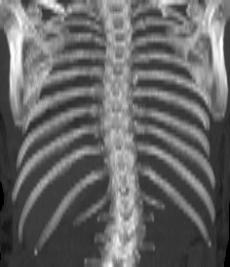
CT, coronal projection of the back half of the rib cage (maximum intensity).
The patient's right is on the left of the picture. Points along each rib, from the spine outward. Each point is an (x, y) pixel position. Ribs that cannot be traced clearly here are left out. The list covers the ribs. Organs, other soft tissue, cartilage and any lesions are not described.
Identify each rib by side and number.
Right 1st rib: (83, 2) (63, 10)
Right 2nd rib: (85, 12) (47, 23)
Right 3rd rib: (88, 24) (67, 23)
Right 4th rib: (90, 37) (69, 39)
Right 5th rib: (90, 54) (69, 57)
Right 6th rib: (88, 70) (67, 74) (46, 83)
Right 7th rib: (86, 91) (65, 95) (44, 103)
Right 8th rib: (86, 110) (66, 118) (45, 128)
Right 9th rib: (87, 128) (67, 138) (48, 151)
Right 10th rib: (90, 149) (70, 159) (52, 174)
Right 11th rib: (93, 176) (74, 191) (55, 219)
Right 12th rib: (97, 206) (76, 221)
Left 1st rib: (163, 13)
Left 3rd rib: (146, 22) (167, 23)
Left 4th rib: (148, 37) (168, 43)
Left 5th rib: (148, 56) (168, 58)
Left 6th rib: (146, 72) (167, 76) (187, 83)
Left 7th rib: (145, 91) (166, 96) (186, 104)
Left 8th rib: (144, 112) (166, 118) (187, 129)
Left 9th rib: (145, 126) (168, 138) (190, 153)
Left 10th rib: (147, 148) (171, 162) (195, 183)
Left 11th rib: (152, 174) (175, 197) (197, 219)
Left 12th rib: (155, 202)